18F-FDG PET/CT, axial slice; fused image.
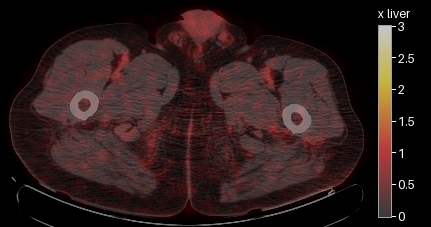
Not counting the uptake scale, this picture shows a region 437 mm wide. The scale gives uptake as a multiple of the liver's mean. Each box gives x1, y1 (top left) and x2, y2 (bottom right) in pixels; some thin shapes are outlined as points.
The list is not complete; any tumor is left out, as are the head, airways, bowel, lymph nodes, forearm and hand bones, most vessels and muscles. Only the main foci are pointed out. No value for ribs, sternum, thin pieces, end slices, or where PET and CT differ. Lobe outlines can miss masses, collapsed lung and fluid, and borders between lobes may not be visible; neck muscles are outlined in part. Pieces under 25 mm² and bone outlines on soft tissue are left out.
Upper thighs.
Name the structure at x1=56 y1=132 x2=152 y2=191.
Right gluteus maximus, mean uptake 0.2 times the liver's.
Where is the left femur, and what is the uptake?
At x1=282 y1=104 x2=311 y2=133; mean uptake 0.2 times the liver's.
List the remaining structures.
Left gluteus maximus: x1=226 y1=143 x2=318 y2=197; mean uptake 0.2 times the liver's
Right femur: x1=70 y1=90 x2=98 y2=119; mean uptake 0.3 times the liver's